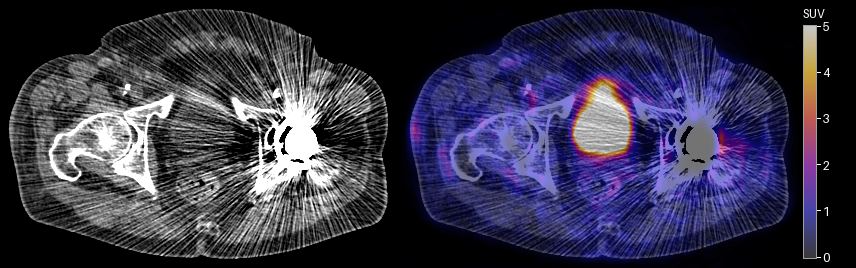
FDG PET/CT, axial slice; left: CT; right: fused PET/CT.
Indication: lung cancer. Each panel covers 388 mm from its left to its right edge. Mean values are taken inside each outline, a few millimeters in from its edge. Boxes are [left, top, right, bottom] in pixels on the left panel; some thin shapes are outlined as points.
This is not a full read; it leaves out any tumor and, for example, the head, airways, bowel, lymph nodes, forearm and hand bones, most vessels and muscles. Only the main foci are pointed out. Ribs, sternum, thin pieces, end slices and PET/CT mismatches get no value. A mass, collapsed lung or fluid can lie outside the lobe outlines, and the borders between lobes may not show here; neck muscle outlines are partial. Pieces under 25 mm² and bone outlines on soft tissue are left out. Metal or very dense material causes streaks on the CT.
Pelvis.
[{"structure": "urinary bladder", "location": "[171, 102, 228, 146]", "uptake": "peak above SUV 5, the top of the scale"}, {"structure": "left femoral artery", "location": "[274, 88, 282, 96]"}, {"structure": "right femoral artery", "location": "[120, 85, 128, 93]"}, {"structure": "left femoral vein", "location": "[263, 93, 271, 101]"}, {"structure": "right femoral vein", "location": "[131, 85, 142, 98]"}, {"structure": "left gluteus maximus", "location": "[228, 196, 336, 241]", "uptake": "SUVmean 0.7"}, {"structure": "right gluteus maximus", "location": "[51, 182, 180, 239]", "uptake": "SUVmean 0.5"}, {"structure": "right iliopsoas", "location": "[89, 86, 113, 105]", "uptake": "SUVmean 0.7"}, {"structure": "left hip bone", "location": "[232, 98, 309, 195]", "uptake": "SUVmean 0.7"}, {"structure": "right acetabulum, superior pubic ramus and ischium", "location": "outline 172,93 177,95 166,117 158,118 146,128 146,164 154,187 154,194 150,194 132,178 116,174 113,159 128,152 138,140 138,133 127,123 124,112", "uptake": "SUVmean 0.8"}, {"structure": "coccyx or lowest sacrum", "location": "[196, 224, 211, 230]"}, {"structure": "left femur", "location": "[284, 125, 317, 164] and [316, 169, 338, 183]", "uptake": "SUVmean 0.0"}, {"structure": "right femur", "location": "[49, 112, 131, 180]", "uptake": "SUVmean 0.8"}]
Increased uptake in or close to the urinary bladder lies at [172, 83, 228, 153]; peak above SUV 5, the top of the scale.